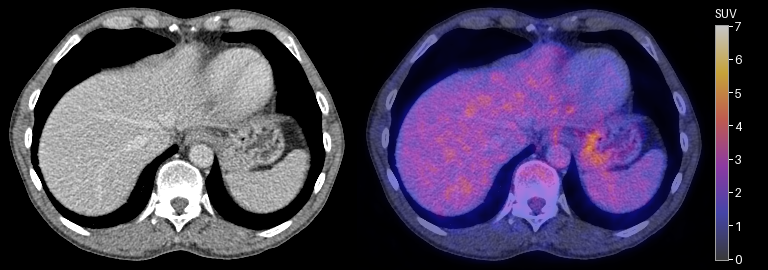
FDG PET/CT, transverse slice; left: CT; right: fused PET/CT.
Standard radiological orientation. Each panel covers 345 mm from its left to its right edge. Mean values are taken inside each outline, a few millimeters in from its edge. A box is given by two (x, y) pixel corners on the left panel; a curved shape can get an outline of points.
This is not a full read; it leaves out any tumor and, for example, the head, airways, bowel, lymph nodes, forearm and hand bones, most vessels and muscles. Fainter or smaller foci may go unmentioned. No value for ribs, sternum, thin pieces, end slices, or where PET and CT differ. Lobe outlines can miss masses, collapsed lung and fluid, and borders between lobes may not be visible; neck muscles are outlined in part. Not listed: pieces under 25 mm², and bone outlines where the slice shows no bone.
Lower chest and upper abdomen.
[{"structure": "liver", "location": "(37, 44)-(218, 209) and (89, 211)-(110, 213)", "uptake": "SUVmean about 2.6"}, {"structure": "left lower lobe", "location": "outline (303, 81) (309, 83) (321, 112) (324, 159) (312, 191) (304, 205) (278, 225) (258, 229) (237, 225) (217, 211) (208, 194) (206, 178) (214, 160) (222, 189) (245, 212) (275, 214) (293, 203) (310, 177) (313, 149) (305, 127) (295, 114) (277, 105) (277, 95) (282, 87)", "uptake": "SUVmean about 0.5, well below the liver"}, {"structure": "right lower lobe", "location": "outline (171, 147) (175, 147) (175, 151) (156, 167) (152, 189) (141, 211) (132, 219) (116, 225) (91, 228) (66, 219) (45, 191) (45, 187) (50, 196) (69, 212) (112, 209) (70, 207) (112, 207) (122, 203) (124, 206) (146, 167) and outline (74, 67) (96, 69) (66, 88) (45, 115) (36, 138) (35, 159) (39, 177) (31, 160) (36, 122) (34, 109) (53, 72)", "uptake": "SUVmean about 0.7, well below the liver"}, {"structure": "right middle lobe", "location": "(54, 29)-(172, 71)", "uptake": "SUVmean about 0.3, well below the liver"}, {"structure": "left upper lobe", "location": "outline (256, 30) (269, 33) (286, 47) (298, 61) (307, 80) (288, 83) (277, 89) (273, 64) (258, 45) (245, 40) (225, 39) (225, 35) (230, 33)", "uptake": "SUVmean about 0.2, well below the liver"}, {"structure": "spleen", "location": "(225, 149)-(307, 213)", "uptake": "SUVmean about 2.3, similar to the liver"}, {"structure": "myocardium", "location": "(225, 53)-(275, 114)", "uptake": "SUVmean about 1.6, below the liver"}, {"structure": "left ventricle", "location": "(240, 61)-(269, 97)", "uptake": "SUVmean about 1.7, below the liver"}, {"structure": "right ventricle", "location": "(200, 47)-(252, 92)", "uptake": "SUVmean about 1.4, below the liver"}, {"structure": "aorta", "location": "(188, 144)-(213, 166)", "uptake": "SUVmean about 2.4, similar to the liver"}, {"structure": "inferior vena cava", "location": "(142, 129)-(170, 152)", "uptake": "SUVmean about 2.2, below the liver"}, {"structure": "left deep back muscles", "location": "(183, 221)-(245, 249)", "uptake": "SUVmean about 0.7"}, {"structure": "right deep back muscles", "location": "(106, 221)-(172, 249)", "uptake": "SUVmean about 0.8"}, {"structure": "vertebrae (parts of two levels)", "location": "(157, 161)-(201, 211) and outline (157, 210) (170, 212) (174, 217) (198, 211) (196, 216) (183, 223) (177, 231) (173, 221) (157, 214)", "uptake": "SUVmean about 2.6"}, {"structure": "right ribs", "location": "(54, 39)-(75, 60) and (29, 89)-(39, 108) and (25, 127)-(32, 146) and (29, 169)-(39, 188) and (138, 194)-(157, 220) and (60, 217)-(87, 234)"}, {"structure": "left ribs", "location": "(288, 41)-(299, 60) and (316, 92)-(327, 112) and (323, 132)-(330, 149) and (316, 173)-(324, 191) and (201, 195)-(213, 213) and (260, 221)-(290, 236)"}]
There is a focus of increased uptake in the lower chest or upper abdomen, left of the midline (peak SUV 4.9 in this picture), at (229, 134)-(240, 151). A focus of increased uptake lies in the lower chest or upper abdomen, left of the midline, at (236, 156)-(242, 161); peak SUV 4.2 in this picture.